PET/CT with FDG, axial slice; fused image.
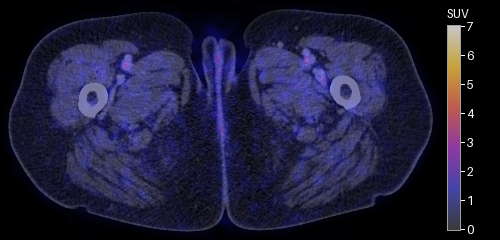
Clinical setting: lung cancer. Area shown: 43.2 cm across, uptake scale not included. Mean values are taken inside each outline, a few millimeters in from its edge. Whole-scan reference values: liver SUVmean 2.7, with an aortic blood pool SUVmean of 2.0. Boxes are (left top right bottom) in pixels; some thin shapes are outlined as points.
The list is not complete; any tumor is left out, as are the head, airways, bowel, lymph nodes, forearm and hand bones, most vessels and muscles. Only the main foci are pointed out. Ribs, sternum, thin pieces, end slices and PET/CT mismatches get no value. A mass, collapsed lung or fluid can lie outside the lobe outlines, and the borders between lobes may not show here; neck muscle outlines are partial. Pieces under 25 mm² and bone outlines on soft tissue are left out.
Upper thighs.
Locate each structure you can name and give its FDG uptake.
Outlined structures:
Left gluteus maximus: (297 129 371 197); mean SUV 0.7
Right gluteus maximus: (74 135 151 200); mean SUV 0.7
Left femur: (330 75 360 108); mean SUV 0.8
Right femur: (78 83 107 116); mean SUV 0.8